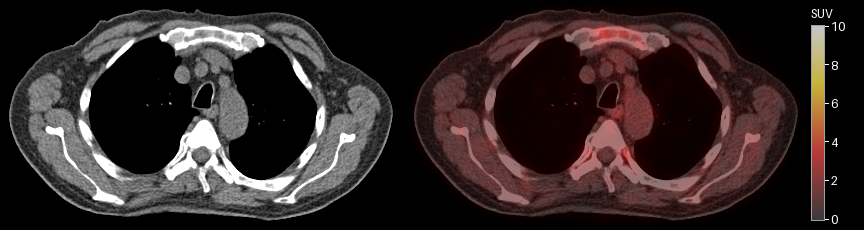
18F-FDG PET/CT, axial view; left: CT; right: fused PET/CT.
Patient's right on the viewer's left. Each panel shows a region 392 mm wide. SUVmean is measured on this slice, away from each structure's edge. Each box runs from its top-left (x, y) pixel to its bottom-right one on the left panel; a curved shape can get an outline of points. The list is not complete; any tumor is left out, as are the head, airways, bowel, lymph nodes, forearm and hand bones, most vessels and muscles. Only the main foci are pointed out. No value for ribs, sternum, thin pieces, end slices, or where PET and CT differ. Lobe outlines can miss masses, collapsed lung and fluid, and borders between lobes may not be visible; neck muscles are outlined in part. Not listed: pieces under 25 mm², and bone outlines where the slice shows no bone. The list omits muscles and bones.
The slice passes through the chest.
On this slice:
Left lower lobe: (230, 144) to (290, 178); SUVmean 0.4
Right lower lobe: (113, 150) to (175, 172)
Left upper lobe: (231, 47) to (315, 160); SUVmean 0.4
Right upper lobe: (90, 41) to (197, 158); SUVmean 0.4
Aorta: (221, 91) to (246, 136); SUVmean 1.8